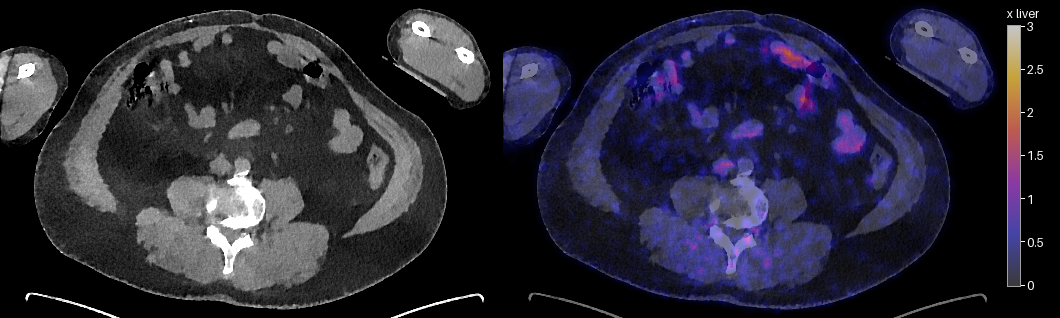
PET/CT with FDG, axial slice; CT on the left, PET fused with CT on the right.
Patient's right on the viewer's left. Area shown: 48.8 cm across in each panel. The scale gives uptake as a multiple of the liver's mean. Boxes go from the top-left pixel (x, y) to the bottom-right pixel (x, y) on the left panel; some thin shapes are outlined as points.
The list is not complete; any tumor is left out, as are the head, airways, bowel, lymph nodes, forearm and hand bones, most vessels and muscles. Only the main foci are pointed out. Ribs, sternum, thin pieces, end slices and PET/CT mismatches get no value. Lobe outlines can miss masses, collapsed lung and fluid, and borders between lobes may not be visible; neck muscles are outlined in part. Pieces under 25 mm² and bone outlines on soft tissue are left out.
The slice passes through the abdomen.
Aorta: (233, 157) to (249, 173). IVC (210, 159) to (229, 175): about 1.0 x liver. Left paraspinal muscles, (237, 235) to (313, 288), about 0.4 x liver. Right paraspinal muscles, (149, 232) to (222, 279), about 0.5 x liver. Left psoas muscle, (261, 180) to (300, 222), about 0.2 x liver. Right psoas muscle (169, 177) to (210, 217): about 0.2 x liver. The vertebrae (parts of two levels) are at (232, 179) to (243, 182) and outline (255, 192) (264, 202) (260, 221) (236, 227) (236, 222) (239, 220) (244, 223) (249, 221) (252, 213) (250, 205) and (206, 226) to (217, 238) and (245, 232) to (252, 238) and outline (212, 234) (220, 234) (230, 246) (244, 237) (251, 240) (251, 245) (242, 247) (234, 255) (229, 273) (224, 273) (224, 254) (221, 248) (210, 241), about 0.6 x liver.